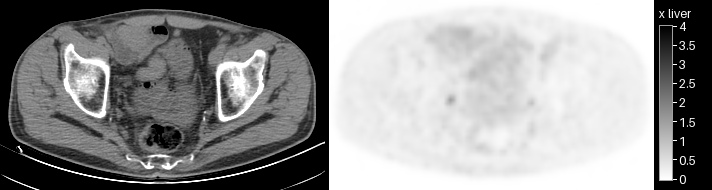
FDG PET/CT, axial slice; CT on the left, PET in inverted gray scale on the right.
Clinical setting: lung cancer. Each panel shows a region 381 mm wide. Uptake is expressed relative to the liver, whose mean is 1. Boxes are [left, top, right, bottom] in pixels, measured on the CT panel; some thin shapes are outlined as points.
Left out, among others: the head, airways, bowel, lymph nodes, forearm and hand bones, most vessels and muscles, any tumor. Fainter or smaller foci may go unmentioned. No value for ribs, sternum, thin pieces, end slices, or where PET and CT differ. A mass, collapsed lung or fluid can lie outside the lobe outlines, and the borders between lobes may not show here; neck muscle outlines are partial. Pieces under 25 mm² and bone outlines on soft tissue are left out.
The slice passes through the pelvis.
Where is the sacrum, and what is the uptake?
At [126, 154, 193, 169]; about 0.2 x liver.
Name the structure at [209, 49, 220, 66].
Left external iliac vein.
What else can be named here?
Left gluteus maximus: outline 292,114 300,115 290,134 208,164 197,162 206,149 252,127; about 0.3 x liver
Right external iliac vein: [105, 44, 112, 55]
Left iliac bone and acetabulum: [216, 50, 265, 121]; about 0.2 x liver
Left iliopsoas muscle: [225, 35, 271, 60]; about 0.3 x liver
Right external iliac or femoral artery: [97, 36, 105, 43]
Right gluteus medius: [18, 50, 55, 114]; about 0.3 x liver
Left gluteus minimus: outline 275,52 282,54 282,76 263,106 245,117 245,113 264,88; about 0.2 x liver
Right gluteus minimus: outline 49,46 54,52 58,77 75,107 61,100 44,79 42,60; about 0.3 x liver
Right iliopsoas muscle: [59, 29, 105, 58]; about 0.3 x liver
Left external iliac artery: [217, 44, 225, 53]
Right gluteus maximus: outline 22,104 112,144 120,151 125,162 115,163 34,136 24,124; about 0.3 x liver
Right iliac bone and acetabulum: [64, 44, 108, 117]; about 0.3 x liver
Left gluteus medius: [255, 53, 307, 118]; about 0.3 x liver